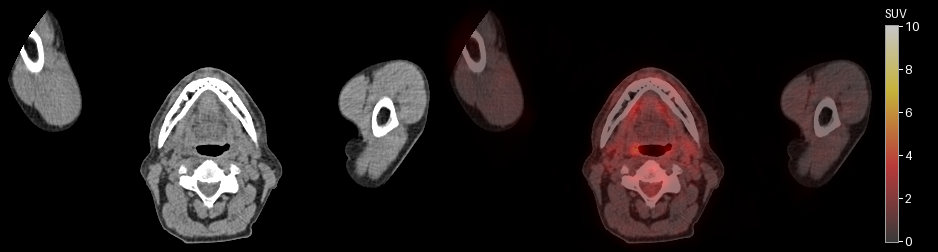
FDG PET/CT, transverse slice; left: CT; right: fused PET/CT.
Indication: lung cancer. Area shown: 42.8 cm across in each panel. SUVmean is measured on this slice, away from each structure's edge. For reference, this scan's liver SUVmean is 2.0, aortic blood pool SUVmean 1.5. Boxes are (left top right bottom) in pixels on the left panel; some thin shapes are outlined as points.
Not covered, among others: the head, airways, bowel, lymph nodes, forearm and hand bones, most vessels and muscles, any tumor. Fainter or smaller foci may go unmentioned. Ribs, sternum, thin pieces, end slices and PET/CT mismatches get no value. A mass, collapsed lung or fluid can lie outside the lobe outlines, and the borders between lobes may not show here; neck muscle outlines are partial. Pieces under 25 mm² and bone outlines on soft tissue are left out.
Level of the middle cervical spine.
Structures:
- Left humerus: (372 96 397 136); SUVmean about 0.4
- Right humerus: (21 31 43 71); SUVmean about 0.7
- Cervical vertebra: (181 161 238 206) and (179 166 186 172); SUVmean about 2.4
Focal uptake at the level of the middle of the neck, right of the midline, in front of the spine, at (187 143 200 156): peak SUV 4.4 in this picture. There is a focus of increased uptake at the level of the middle of the neck, over 4 cm in front of the spine (peak SUV 3.5 in this picture), at (188 102 199 117). There is a focus of increased uptake at the level of the middle of the neck, left of the midline, in front of the spine (peak SUV 3.2 in this picture), at (223 147 231 155). A focus of increased uptake lies at the level of the middle of the neck, left of the midline, in front of the spine, at (243 143 248 149); peak SUV 3.0 in this picture.